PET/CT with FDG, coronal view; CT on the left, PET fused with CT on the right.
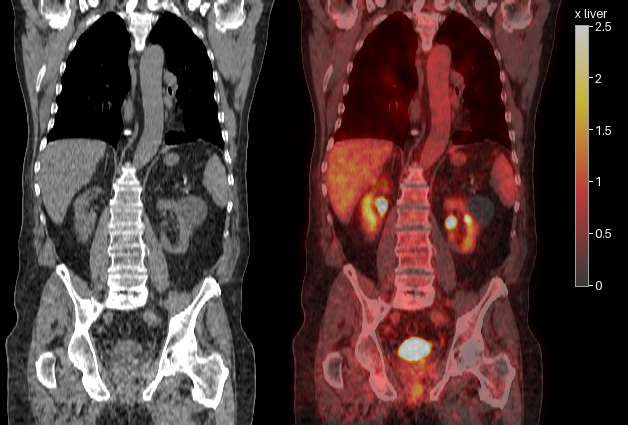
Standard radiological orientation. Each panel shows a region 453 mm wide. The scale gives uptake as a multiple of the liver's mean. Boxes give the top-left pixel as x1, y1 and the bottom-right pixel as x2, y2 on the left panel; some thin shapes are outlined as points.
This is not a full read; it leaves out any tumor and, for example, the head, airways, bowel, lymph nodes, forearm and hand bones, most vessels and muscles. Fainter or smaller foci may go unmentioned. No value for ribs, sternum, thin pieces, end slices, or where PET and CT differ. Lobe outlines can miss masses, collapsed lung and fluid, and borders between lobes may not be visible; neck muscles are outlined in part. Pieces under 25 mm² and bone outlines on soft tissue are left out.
The plane lies in the middle of the trunk.
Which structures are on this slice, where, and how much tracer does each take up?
Outlined structures:
Left adrenal gland: x1=155 y1=184 x2=161 y2=190
Right adrenal gland: x1=106 y1=153 x2=108 y2=158
Urinary bladder: x1=114 y1=341 x2=140 y2=355; peak above 2.5 times the liver's mean, the top of the scale
Left kidney: x1=157 y1=197 x2=207 y2=252; mean uptake 0.6 times the liver's
Right kidney: x1=75 y1=187 x2=101 y2=240; mean uptake 1.4 times the liver's
Liver: x1=39 y1=141 x2=105 y2=224; here 1.1 times the whole liver's mean
Left lower lobe: outline 176,103 182,103 189,112 192,112 195,119 204,122 205,125 210,125 211,128 218,128 223,144 222,149 221,146 216,146 212,140 186,140 185,143 166,143 165,137 170,131 186,130 186,122 184,121 186,112 181,105 176,105; mean uptake 0.2 times the liver's
Right lower lobe: x1=53 y1=78 x2=122 y2=146 and x1=109 y1=69 x2=128 y2=102 and x1=48 y1=131 x2=57 y2=140; mean uptake 0.3 times the liver's
Left upper lobe: x1=151 y1=12 x2=218 y2=127; mean uptake 0.2 times the liver's
Right upper lobe: x1=61 y1=12 x2=127 y2=86; mean uptake 0.3 times the liver's
Spleen: x1=203 y1=156 x2=227 y2=205; mean uptake 0.7 times the liver's
Stomach: x1=163 y1=153 x2=177 y2=165
Aorta: x1=134 y1=44 x2=164 y2=168; mean uptake 0.7 times the liver's
Left iliac vein: x1=151 y1=312 x2=160 y2=321
Portal and splenic vein: x1=184 y1=184 x2=190 y2=190
Pulmonary artery: x1=164 y1=72 x2=174 y2=83
Right gluteus maximus: x1=35 y1=391 x2=53 y2=424; mean uptake 0.3 times the liver's
Left gluteus medius: x1=207 y1=297 x2=229 y2=349; mean uptake 0.3 times the liver's
Right gluteus medius: x1=35 y1=275 x2=66 y2=352; mean uptake 0.4 times the liver's
Left gluteus minimus: x1=195 y1=306 x2=210 y2=352; mean uptake 0.3 times the liver's
Right gluteus minimus: outline 70,316 73,319 71,333 69,334 66,346 63,347 61,352 57,352 63,343 64,337 66,336
Left psoas: x1=143 y1=216 x2=167 y2=290; mean uptake 0.3 times the liver's
Left iliopsoas: x1=166 y1=284 x2=200 y2=318; mean uptake 0.3 times the liver's
Right psoas: x1=91 y1=209 x2=107 y2=283; mean uptake 0.4 times the liver's
Right iliopsoas: x1=74 y1=278 x2=91 y2=296
Left ilium, acetabulum and ischium: outline 205,278 213,278 215,283 218,284 220,293 218,296 210,296 209,299 205,299 198,309 193,328 196,349 193,349 192,352 189,352 188,349 176,352 170,359 172,365 175,366 174,374 164,374 156,384 150,399 143,399 144,387 156,380 171,319 179,316 180,312 192,305 202,290; mean uptake 0.5 times the liver's
Right ilium, acetabulum and ischium: outline 56,266 64,266 68,272 73,290 81,300 91,300 92,321 88,325 87,336 96,359 98,377 108,391 108,399 94,399 93,396 90,396 82,380 83,372 76,365 73,365 69,358 68,347 75,330 75,306 64,281 57,274; mean uptake 0.6 times the liver's
Sacrum: x1=106 y1=294 x2=145 y2=308 and x1=91 y1=300 x2=101 y2=318; mean uptake 0.8 times the liver's
Left clavicle: x1=189 y1=0 x2=199 y2=8
Right clavicle: x1=86 y1=0 x2=97 y2=5
Left femur: x1=170 y1=347 x2=227 y2=408; mean uptake 0.4 times the liver's
Right femur: x1=36 y1=353 x2=55 y2=386; mean uptake 0.3 times the liver's
Left humerus: x1=214 y1=0 x2=244 y2=30; mean uptake 0.3 times the liver's
Right humerus: x1=41 y1=0 x2=69 y2=21; mean uptake 0.4 times the liver's
Left scapula: x1=200 y1=3 x2=208 y2=15 and x1=216 y1=22 x2=226 y2=33
Right scapula: outline 69,9 70,15 66,27 62,27 61,30 59,30 58,27 51,27 50,22 61,22 62,19 66,19 and x1=37 y1=66 x2=44 y2=90 and x1=79 y1=0 x2=87 y2=11
Vertebrae (parts of 10 levels): x1=127 y1=0 x2=136 y2=8 and x1=148 y1=0 x2=166 y2=8 and x1=127 y1=9 x2=150 y2=30 and x1=133 y1=31 x2=146 y2=46 and x1=136 y1=47 x2=141 y2=49 and x1=117 y1=169 x2=138 y2=186 and x1=110 y1=191 x2=141 y2=205 and x1=109 y1=209 x2=142 y2=227 and x1=108 y1=231 x2=143 y2=249 and x1=108 y1=253 x2=146 y2=271 and x1=108 y1=275 x2=146 y2=290; mean uptake 0.8 times the liver's
Right ribs: x1=121 y1=12 x2=127 y2=18 and x1=86 y1=16 x2=98 y2=27 and x1=69 y1=41 x2=74 y2=49 and x1=60 y1=62 x2=64 y2=74 and x1=56 y1=84 x2=60 y2=93 and x1=51 y1=103 x2=57 y2=111 and x1=48 y1=119 x2=53 y2=130 and x1=40 y1=141 x2=45 y2=149 and x1=34 y1=162 x2=38 y2=171 and x1=35 y1=184 x2=38 y2=196 and x1=40 y1=216 x2=44 y2=221
Left ribs: x1=165 y1=3 x2=178 y2=15 and x1=153 y1=16 x2=157 y2=21 and x1=193 y1=28 x2=202 y2=36 and x1=208 y1=50 x2=213 y2=58 and x1=213 y1=72 x2=216 y2=80 and x1=214 y1=94 x2=218 y2=102 and x1=219 y1=112 x2=223 y2=121 and x1=222 y1=131 x2=226 y2=140 and x1=225 y1=150 x2=229 y2=161 and x1=229 y1=175 x2=232 y2=183 and x1=227 y1=203 x2=232 y2=211
Increased uptake in or close to the left kidney lies at x1=159 y1=216 x2=169 y2=227 and x1=178 y1=216 x2=183 y2=221; brightest of these: peak above 2.5 times the liver's mean, the top of the scale. Increased uptake in or close to the right kidney lies at x1=83 y1=212 x2=86 y2=221 and x1=89 y1=197 x2=99 y2=211; brightest of these: peak above 2.5 times the liver's mean, the top of the scale.